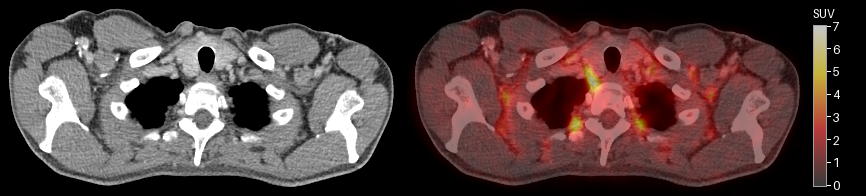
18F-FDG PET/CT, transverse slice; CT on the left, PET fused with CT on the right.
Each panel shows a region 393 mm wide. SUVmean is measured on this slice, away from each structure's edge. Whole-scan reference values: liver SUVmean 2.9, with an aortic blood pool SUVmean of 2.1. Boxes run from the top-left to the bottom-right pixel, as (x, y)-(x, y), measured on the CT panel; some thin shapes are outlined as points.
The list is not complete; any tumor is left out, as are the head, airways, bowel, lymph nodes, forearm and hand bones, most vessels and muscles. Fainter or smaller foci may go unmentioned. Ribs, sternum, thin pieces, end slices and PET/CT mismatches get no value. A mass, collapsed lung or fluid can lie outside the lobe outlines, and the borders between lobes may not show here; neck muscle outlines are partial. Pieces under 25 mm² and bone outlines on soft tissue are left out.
The slice passes through the thoracic inlet.
| Structure | Location | Uptake |
|---|---|---|
| left upper lobe | (235, 86)-(266, 128) | - |
| right upper lobe | (126, 77)-(176, 127) | SUVmean about 0.9, well below the liver |
| left thyroid lobe | (205, 38)-(234, 69) | SUVmean about 1.8, below the liver |
| right thyroid lobe | (180, 38)-(204, 75) | SUVmean about 1.6, below the liver |
| left deep back muscles | (206, 135)-(240, 161) | SUVmean about 0.9 |
| right deep back muscles | (160, 134)-(193, 157) | SUVmean about 1.1 |
| left clavicle | (248, 47)-(274, 69) | SUVmean about 1.0 |
| right clavicle | (129, 47)-(161, 67) | SUVmean about 1.2 |
| left scapula | (325, 90)-(363, 162) | SUVmean about 1.0 |
| right scapula | (39, 76)-(78, 151) | SUVmean about 1.1 |
| vertebrae (parts of three levels) | (190, 83)-(217, 91) and (186, 94)-(219, 116) and outline (184, 118) (198, 129) (208, 128) (210, 123) (217, 120) (223, 123) (223, 127) (205, 141) (199, 164) (195, 164) (197, 143) (194, 135) (180, 127) (180, 121) and (163, 132)-(176, 139) | SUVmean about 1.7 |
| right ribs | (121, 80)-(139, 91) and (180, 95)-(184, 102) and (112, 103)-(126, 117) and (148, 134)-(158, 138) | - |
| left ribs | (266, 86)-(283, 99) and (221, 98)-(226, 106) and (272, 109)-(291, 124) | - |
There is a focus of increased uptake in the lower neck or upper chest, near the midline, next to the right thyroid lobe (peak SUV 6.9 in this picture), at (178, 67)-(194, 91). Focal uptake in the lower neck or upper chest, right of the midline, next to the spine and the right upper lobe, at (164, 117)-(174, 131): peak SUV 5.9 in this picture.